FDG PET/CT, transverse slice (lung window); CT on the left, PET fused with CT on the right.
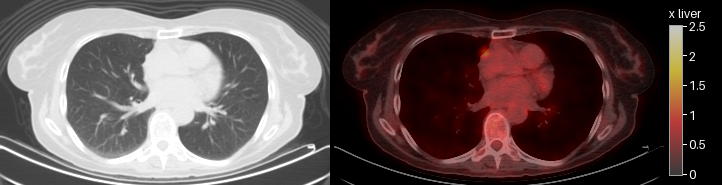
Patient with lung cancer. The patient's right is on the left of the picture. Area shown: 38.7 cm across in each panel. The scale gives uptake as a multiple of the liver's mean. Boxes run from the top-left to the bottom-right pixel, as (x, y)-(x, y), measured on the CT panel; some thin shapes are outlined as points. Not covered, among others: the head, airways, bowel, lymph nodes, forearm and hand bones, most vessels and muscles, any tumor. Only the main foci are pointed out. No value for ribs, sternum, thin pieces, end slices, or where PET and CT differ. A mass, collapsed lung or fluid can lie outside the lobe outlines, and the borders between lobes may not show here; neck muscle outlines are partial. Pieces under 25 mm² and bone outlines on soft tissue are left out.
The slice passes through the chest.
[{"structure": "lower lobe of the left lung", "location": "(178, 99)-(263, 159)", "uptake": "about 0.2 x liver"}, {"structure": "lower lobe of the right lung", "location": "(66, 76)-(148, 158)", "uptake": "about 0.2 x liver"}, {"structure": "middle lobe of the right lung", "location": "(68, 35)-(145, 94)", "uptake": "about 0.2 x liver"}, {"structure": "upper lobe of the left lung", "location": "(181, 32)-(268, 110)", "uptake": "about 0.1 x liver"}, {"structure": "upper lobe of the right lung", "location": "(113, 33)-(154, 49)"}, {"structure": "left atrium", "location": "(154, 78)-(198, 101)", "uptake": "about 0.7 x liver"}, {"structure": "right atrium", "location": "(146, 54)-(158, 75)"}, {"structure": "aorta", "location": "(159, 49)-(185, 73) and (173, 104)-(193, 123)", "uptake": "about 0.7 x liver"}, {"structure": "right ventricular outflow tract where it becomes the main pulmonary artery", "location": "(186, 46)-(207, 67)"}, {"structure": "left paraspinal muscles", "location": "(167, 157)-(192, 169)"}, {"structure": "right paraspinal muscles", "location": "(136, 157)-(160, 169)"}, {"structure": "left scapula", "location": "(264, 126)-(277, 139)"}, {"structure": "right scapula", "location": "(46, 119)-(60, 135)"}, {"structure": "sternum", "location": "(157, 29)-(180, 38)"}, {"structure": "vertebrae (parts of two levels)", "location": "(138, 113)-(185, 161) and (159, 155)-(166, 166)", "uptake": "about 0.9 x liver"}, {"structure": "right ribs", "location": "(77, 36)-(95, 46) and (60, 64)-(67, 82) and (60, 96)-(65, 115) and (68, 128)-(84, 151) and (109, 142)-(149, 163)"}, {"structure": "left ribs", "location": "(233, 32)-(249, 40) and (261, 55)-(269, 69) and (268, 82)-(274, 99) and (254, 115)-(266, 141) and outline (176, 137) (193, 155) (209, 161) (226, 161) (226, 163) (222, 165) (206, 164) (188, 158) (175, 145)"}]